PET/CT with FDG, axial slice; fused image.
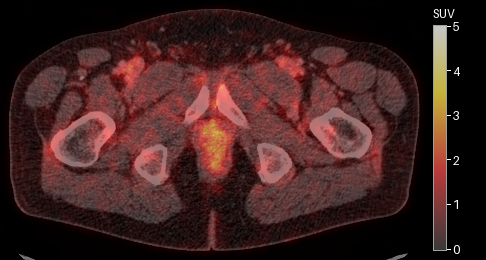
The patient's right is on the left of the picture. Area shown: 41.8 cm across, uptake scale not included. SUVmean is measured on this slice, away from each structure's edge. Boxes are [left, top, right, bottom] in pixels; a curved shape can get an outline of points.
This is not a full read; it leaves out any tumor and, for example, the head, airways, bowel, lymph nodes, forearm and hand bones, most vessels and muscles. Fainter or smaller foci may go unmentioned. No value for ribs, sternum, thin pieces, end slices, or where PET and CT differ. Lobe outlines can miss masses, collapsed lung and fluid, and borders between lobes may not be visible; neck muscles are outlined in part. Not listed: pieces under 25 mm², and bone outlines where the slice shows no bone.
Pelvis.
| Structure | Location | Uptake |
|---|---|---|
| right femoral vein | [129, 63, 139, 69] | - |
| left gluteus maximus | [249, 164, 377, 220] | SUVmean 0.5 |
| right gluteus maximus | [44, 166, 179, 220] | SUVmean 0.5 |
| left iliopsoas | [312, 80, 336, 109] | SUVmean 0.8 |
| right iliopsoas | [89, 75, 116, 108] | SUVmean 0.7 |
| left ischium | [257, 143, 291, 183] | SUVmean 0.9 |
| left pubic bone | [217, 84, 248, 132] | SUVmean 1.3 |
| right ischium | [135, 144, 167, 185] | SUVmean 0.9 |
| right pubic bone | [183, 86, 208, 125] | SUVmean 1.1 |
| left femur | [310, 108, 371, 157] | SUVmean 0.7 |
| right femur | [51, 111, 115, 166] | SUVmean 0.7 |